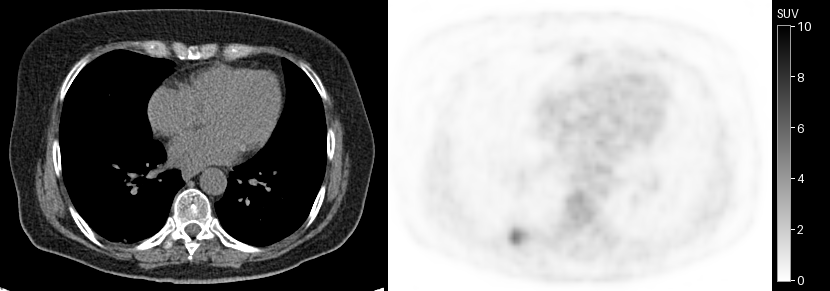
[18F]FDG PET/CT, axial slice; CT on the left, PET in inverted gray scale on the right.
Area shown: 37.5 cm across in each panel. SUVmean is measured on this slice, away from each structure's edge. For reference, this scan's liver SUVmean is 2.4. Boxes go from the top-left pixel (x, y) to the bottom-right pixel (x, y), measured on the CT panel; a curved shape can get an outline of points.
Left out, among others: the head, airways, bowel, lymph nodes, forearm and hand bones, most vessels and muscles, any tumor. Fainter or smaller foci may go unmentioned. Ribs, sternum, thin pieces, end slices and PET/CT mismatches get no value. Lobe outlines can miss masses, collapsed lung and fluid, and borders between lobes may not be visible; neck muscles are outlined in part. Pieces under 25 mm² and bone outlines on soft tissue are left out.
Thoracic level.
Outlined structures:
Left lower lobe: (215, 154) to (325, 246); SUVmean about 0.6, well below the liver
Right lower lobe: (61, 140) to (184, 243); SUVmean about 0.5, well below the liver
Right middle lobe: (60, 50) to (173, 158); SUVmean about 0.3, well below the liver
Left upper lobe: (254, 59) to (325, 159); SUVmean about 0.4, well below the liver
Myocardium: outline (252, 71) (276, 74) (284, 90) (284, 109) (273, 135) (264, 146) (254, 152) (238, 153) (237, 150) (251, 144) (268, 126) (275, 106) (275, 90) (271, 82) (264, 78) (254, 79) (224, 109) (205, 115) (205, 111); SUVmean about 1.5, below the liver
Left atrium: (169, 128) to (236, 167); SUVmean about 1.6, below the liver
Right atrium: (148, 87) to (196, 136); SUVmean about 1.6, below the liver
Left ventricle: (203, 79) to (274, 149); SUVmean about 1.6, below the liver
Right ventricle: (177, 65) to (251, 112); SUVmean about 1.4, below the liver
Aorta: (200, 168) to (227, 195); SUVmean about 1.7, below the liver
Left deep back muscles: (195, 244) to (242, 264); SUVmean about 0.9
Right deep back muscles: (143, 244) to (185, 261); SUVmean about 0.9
Sternum: (181, 47) to (202, 58)
Vertebrae (parts of two levels): (171, 190) to (211, 240) and (185, 244) to (199, 253); SUVmean about 2.6
Right ribs: (60, 60) to (85, 99) and (54, 142) to (60, 176) and (71, 208) to (102, 246) and outline (170, 218) (173, 220) (174, 227) (169, 234) (153, 246) (138, 247) (161, 231)
Left ribs: (302, 67) to (325, 99) and (328, 131) to (333, 159) and (306, 188) to (324, 227) and outline (213, 219) (228, 236) (253, 250) (242, 250) (224, 244) (211, 228)
There is a focus of increased uptake in the right lung field, in or next to the right lower lobe (peak SUV 5.2 in this picture), at (122, 230) to (135, 243).